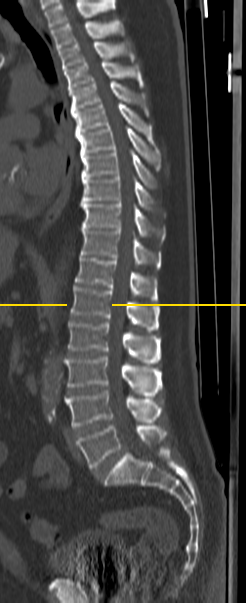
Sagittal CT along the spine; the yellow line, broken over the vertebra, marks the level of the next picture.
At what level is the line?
The line crosses the L1 vertebral body.
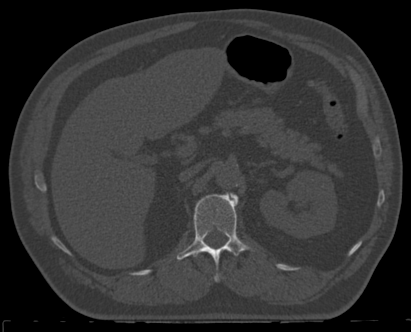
CT, axial slice, bone window.
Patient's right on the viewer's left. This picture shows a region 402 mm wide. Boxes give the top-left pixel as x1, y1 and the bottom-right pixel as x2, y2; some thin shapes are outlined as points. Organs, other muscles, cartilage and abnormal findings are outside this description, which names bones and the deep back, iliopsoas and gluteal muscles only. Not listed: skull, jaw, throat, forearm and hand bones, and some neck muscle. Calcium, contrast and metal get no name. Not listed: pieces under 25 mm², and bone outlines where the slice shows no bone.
| Structure | Location |
|---|---|
| L1 vertebra | outline 226,193 236,204 235,236 251,249 241,250 237,255 231,250 221,250 217,269 212,254 206,250 176,258 195,241 193,213 196,202 207,194 |
| left 9th rib | x1=373 y1=136 x2=380 y2=156 |
| left 10th rib | x1=378 y1=190 x2=383 y2=206 |
| left 11th rib | x1=349 y1=241 x2=362 y2=255 |
| left 12th rib | x1=276 y1=264 x2=299 y2=269 |
| right 10th rib | x1=35 y1=173 x2=46 y2=190 |
| right 11th rib | x1=52 y1=236 x2=71 y2=255 |
| right 12th rib | x1=129 y1=270 x2=149 y2=273 |
| left deep back muscles | x1=223 y1=254 x2=314 y2=301 |
| right deep back muscles | x1=119 y1=257 x2=211 y2=301 |